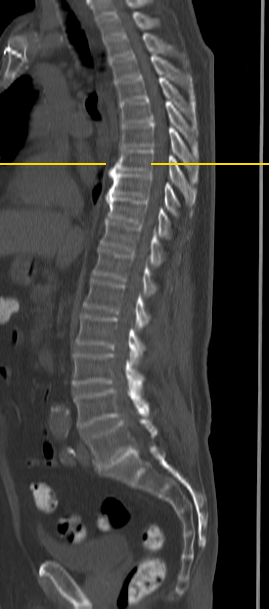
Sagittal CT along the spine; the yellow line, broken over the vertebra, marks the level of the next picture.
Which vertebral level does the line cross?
Level: T8.
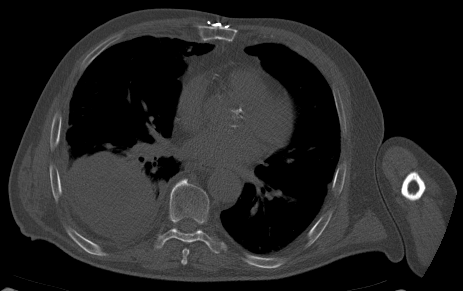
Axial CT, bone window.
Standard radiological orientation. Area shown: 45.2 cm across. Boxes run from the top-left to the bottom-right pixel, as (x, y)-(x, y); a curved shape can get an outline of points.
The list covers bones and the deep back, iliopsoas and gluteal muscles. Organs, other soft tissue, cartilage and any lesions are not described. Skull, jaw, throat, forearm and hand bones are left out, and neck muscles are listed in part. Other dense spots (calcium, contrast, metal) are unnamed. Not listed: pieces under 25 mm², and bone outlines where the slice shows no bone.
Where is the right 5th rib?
At (82, 35)-(119, 67).
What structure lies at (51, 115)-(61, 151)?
Right 6th rib.
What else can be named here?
Right deep back muscles: (137, 241)-(181, 264)
Right 8th rib: outline (68, 229) (74, 230) (78, 235) (99, 245) (105, 255) (91, 254) (86, 251) (69, 235)
Left humerus: (401, 171)-(425, 201)
Left deep back muscles: (191, 245)-(231, 268)
Left 5th rib: (334, 88)-(345, 134)
Right 7th rib: (49, 165)-(61, 201)
T8 vertebra: (169, 179)-(208, 223) and outline (174, 227) (182, 233) (201, 230) (213, 236) (222, 245) (221, 251) (212, 251) (201, 240) (183, 241) (174, 237) (166, 240) (161, 248) (154, 248) (159, 235)
Sternum: (199, 23)-(237, 41)
Left 6th rib: (332, 164)-(345, 194)
Left 8th rib: (242, 253)-(282, 268)
Part of T7: (182, 247)-(188, 263)
Left 7th rib: outline (326, 213) (330, 213) (330, 217) (324, 229) (306, 248) (305, 245) (309, 241) (309, 230)